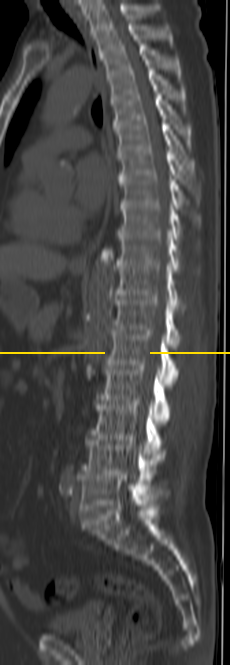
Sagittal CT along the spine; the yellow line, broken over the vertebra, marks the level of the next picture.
Level: L1.
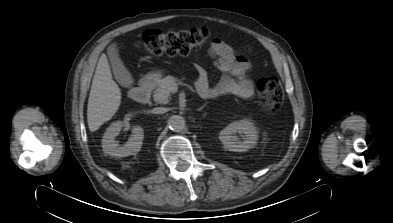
Transverse CT slice, soft-tissue window.
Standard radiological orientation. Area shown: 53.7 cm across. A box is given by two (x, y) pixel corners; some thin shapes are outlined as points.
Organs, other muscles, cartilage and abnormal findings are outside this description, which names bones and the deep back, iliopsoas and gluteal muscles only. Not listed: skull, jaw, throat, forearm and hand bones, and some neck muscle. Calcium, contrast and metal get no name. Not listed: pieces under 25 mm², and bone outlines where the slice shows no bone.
L1 vertebra: outline (174, 136) (182, 137) (189, 142) (193, 156) (199, 163) (213, 166) (204, 169) (200, 175) (195, 175) (193, 172) (189, 174) (194, 199) (191, 199) (186, 180) (183, 177) (172, 177) (170, 168) (161, 155) (162, 144). Left 10th rib at (293, 124)-(297, 139). The left 11th rib is at (253, 168)-(268, 177). The right 10th rib is at (81, 124)-(85, 140). The right 11th rib is at (108, 173)-(121, 182). The right humerus is at (18, 129)-(51, 161). The left deep back muscles are at (195, 170)-(248, 200). Right deep back muscles: (129, 184)-(187, 205). The right psoas is at (158, 162)-(164, 175).